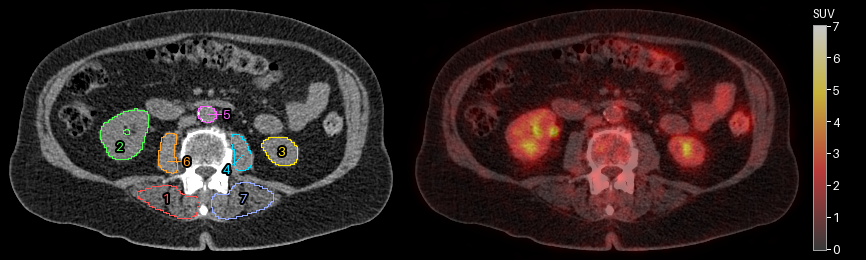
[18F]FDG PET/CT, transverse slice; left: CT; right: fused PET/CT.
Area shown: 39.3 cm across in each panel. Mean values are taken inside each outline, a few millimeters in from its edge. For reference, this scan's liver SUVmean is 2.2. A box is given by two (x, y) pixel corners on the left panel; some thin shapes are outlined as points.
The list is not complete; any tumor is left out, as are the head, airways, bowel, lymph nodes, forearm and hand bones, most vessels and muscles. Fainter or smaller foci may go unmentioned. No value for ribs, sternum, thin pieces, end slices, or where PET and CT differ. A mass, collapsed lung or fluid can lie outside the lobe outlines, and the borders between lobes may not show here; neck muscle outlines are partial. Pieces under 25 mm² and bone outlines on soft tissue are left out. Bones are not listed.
Abdomen.
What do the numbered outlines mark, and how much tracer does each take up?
1: right deep back muscles, SUVmean 0.7
2: right kidney, SUVmean 3.0, above the liver
3: left kidney, SUVmean 3.1, above the liver
4: left psoas, SUVmean 0.8
5: aorta, SUVmean 1.7, below the liver
6: right psoas, SUVmean 0.7
7: left deep back muscles, SUVmean 0.7
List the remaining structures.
Inferior vena cava: (178, 116)-(196, 125)
On PET there is increased uptake at (277, 143)-(283, 155), in or next to the left kidney (peak SUV 5.2 in this picture). Increased uptake in or close to the right kidney lies at (117, 142)-(128, 151), (126, 122)-(134, 136) and (144, 127)-(151, 135); highest among them: peak SUV 5.7 in this picture.